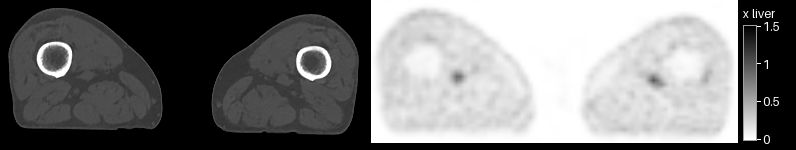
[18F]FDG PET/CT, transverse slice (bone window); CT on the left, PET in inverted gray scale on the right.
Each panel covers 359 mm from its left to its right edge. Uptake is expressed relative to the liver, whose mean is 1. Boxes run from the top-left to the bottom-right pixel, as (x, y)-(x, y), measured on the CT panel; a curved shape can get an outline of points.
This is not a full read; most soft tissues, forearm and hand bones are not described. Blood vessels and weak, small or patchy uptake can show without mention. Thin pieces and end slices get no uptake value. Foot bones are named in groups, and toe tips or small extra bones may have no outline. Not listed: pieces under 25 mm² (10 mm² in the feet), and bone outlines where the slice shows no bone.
Thigh level.
Anatomy and uptake:
Left femur: (295, 44)-(331, 80); about 0.1 x liver
Right femur: (36, 39)-(72, 77); about 0.1 x liver